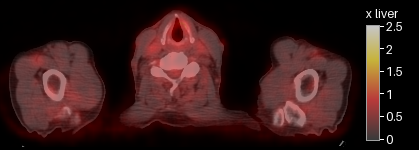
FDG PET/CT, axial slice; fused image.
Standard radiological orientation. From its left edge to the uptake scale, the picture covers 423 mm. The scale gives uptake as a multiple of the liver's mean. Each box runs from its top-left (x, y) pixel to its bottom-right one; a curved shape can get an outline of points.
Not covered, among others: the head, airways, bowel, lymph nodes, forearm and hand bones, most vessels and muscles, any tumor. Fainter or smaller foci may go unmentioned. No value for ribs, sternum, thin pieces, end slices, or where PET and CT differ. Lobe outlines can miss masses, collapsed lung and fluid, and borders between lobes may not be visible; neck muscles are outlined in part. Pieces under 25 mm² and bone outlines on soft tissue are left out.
Middle of the neck.
Left clavicle at (274, 109) to (283, 124). Left humerus (294, 69) to (317, 102): about 0.3 x liver. Right humerus (43, 69) to (65, 101): about 0.4 x liver. Left scapula at (283, 101) to (304, 125). The right scapula is at (63, 107) to (69, 111). Cervical vertebrae (parts of two levels): (162, 52) to (184, 68) and (179, 57) to (198, 76) and (161, 61) to (165, 68) and (151, 67) to (161, 70) and (151, 70) to (178, 89).